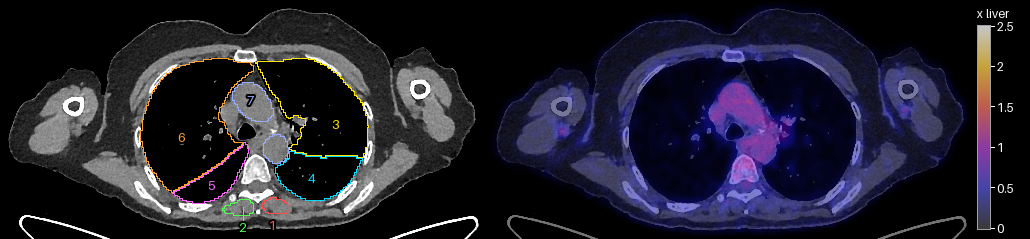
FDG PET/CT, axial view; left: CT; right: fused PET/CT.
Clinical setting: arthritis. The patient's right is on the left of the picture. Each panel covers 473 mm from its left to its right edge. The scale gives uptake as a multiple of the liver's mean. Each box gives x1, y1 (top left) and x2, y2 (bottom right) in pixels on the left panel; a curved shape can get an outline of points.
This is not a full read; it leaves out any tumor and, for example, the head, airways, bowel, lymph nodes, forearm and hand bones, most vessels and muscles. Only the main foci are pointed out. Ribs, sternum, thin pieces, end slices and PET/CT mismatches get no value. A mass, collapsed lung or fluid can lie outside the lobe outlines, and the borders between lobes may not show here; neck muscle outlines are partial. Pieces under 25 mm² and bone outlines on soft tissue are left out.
Thoracic level.
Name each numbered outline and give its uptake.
1: left paraspinal muscles, about 0.3 x liver
2: right paraspinal muscles, about 0.4 x liver
3: upper lobe of the left lung, about 0.1 x liver
4: lower lobe of the left lung, about 0.2 x liver
5: lower lobe of the right lung, about 0.2 x liver
6: upper lobe of the right lung, about 0.1 x liver
7: aorta, about 0.9 x liver
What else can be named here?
Left humerus: x1=411 y1=79 x2=431 y2=98; about 0.2 x liver
Right humerus: x1=62 y1=96 x2=82 y2=115; about 0.2 x liver
Left scapula: x1=344 y1=184 x2=373 y2=212
Right scapula: x1=136 y1=182 x2=168 y2=212
Sternum: x1=234 y1=50 x2=255 y2=62
Vertebra: x1=240 y1=154 x2=270 y2=184 and x1=242 y1=191 x2=273 y2=203; about 0.8 x liver
Right ribs: x1=150 y1=65 x2=175 y2=93 and x1=136 y1=128 x2=139 y2=147 and x1=145 y1=166 x2=158 y2=188 and x1=179 y1=203 x2=213 y2=212
Left ribs: x1=307 y1=56 x2=340 y2=75 and x1=364 y1=102 x2=372 y2=119 and x1=364 y1=142 x2=372 y2=164 and x1=327 y1=182 x2=355 y2=204